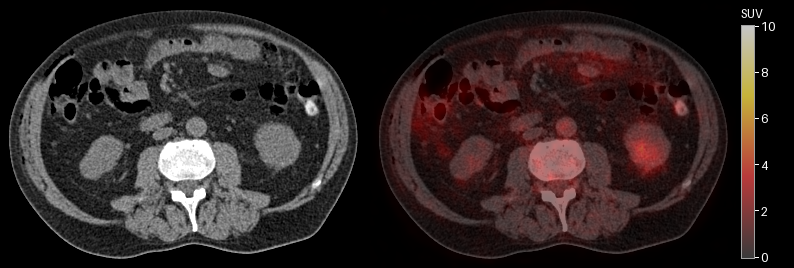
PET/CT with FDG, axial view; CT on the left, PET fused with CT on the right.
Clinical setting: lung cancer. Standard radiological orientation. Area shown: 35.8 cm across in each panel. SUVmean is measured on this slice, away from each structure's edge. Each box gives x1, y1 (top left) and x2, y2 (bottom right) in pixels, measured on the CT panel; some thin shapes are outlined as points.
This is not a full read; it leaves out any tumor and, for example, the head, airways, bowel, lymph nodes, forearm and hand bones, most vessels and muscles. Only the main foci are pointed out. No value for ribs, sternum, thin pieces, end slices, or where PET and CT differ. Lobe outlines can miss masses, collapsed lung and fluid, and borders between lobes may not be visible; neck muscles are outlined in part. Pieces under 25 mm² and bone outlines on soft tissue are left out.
Abdominal level.
On this slice:
- Left kidney: x1=254 y1=124 x2=300 y2=166; mean SUV 2.2
- Right kidney: x1=80 y1=135 x2=123 y2=179
- Aorta: x1=185 y1=117 x2=206 y2=136; mean SUV 2.0
- IVC: x1=153 y1=127 x2=172 y2=139
- Left paraspinal muscles: x1=199 y1=197 x2=255 y2=237; mean SUV 0.8
- Right paraspinal muscles: x1=128 y1=204 x2=186 y2=239; mean SUV 0.6
- Left psoas muscle: x1=214 y1=144 x2=239 y2=186; mean SUV 0.7
- Right psoas muscle: x1=137 y1=147 x2=158 y2=189; mean SUV 0.7
- Vertebra: x1=159 y1=141 x2=215 y2=180 and outline 199,189 204,190 204,197 199,199 195,206 194,231 188,210 183,203 173,200 171,195 173,192 181,192 185,197 192,198 194,190; mean SUV 1.8